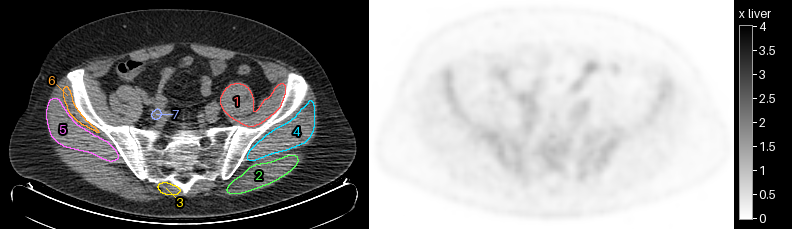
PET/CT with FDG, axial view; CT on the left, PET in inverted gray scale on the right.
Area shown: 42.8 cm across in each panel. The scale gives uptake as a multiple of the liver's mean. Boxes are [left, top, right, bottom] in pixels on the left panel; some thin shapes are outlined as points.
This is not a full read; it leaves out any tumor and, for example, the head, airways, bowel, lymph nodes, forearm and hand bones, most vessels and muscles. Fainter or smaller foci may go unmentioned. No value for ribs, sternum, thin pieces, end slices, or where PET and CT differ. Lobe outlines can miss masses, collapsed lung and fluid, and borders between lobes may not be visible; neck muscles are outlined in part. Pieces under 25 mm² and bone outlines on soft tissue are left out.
Pelvis.
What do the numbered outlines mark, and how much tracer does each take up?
1: left iliopsoas muscle, about 0.3 x liver
2: left gluteus maximus, about 0.2 x liver
3: right paraspinal muscles
4: left gluteus medius, about 0.3 x liver
5: right gluteus medius, about 0.3 x liver
6: right gluteus minimus
7: right iliac vein
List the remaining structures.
Left iliac artery: [212, 100, 217, 105]
Right iliac artery: [145, 99, 152, 105]
Left iliac vein: [205, 104, 218, 121]
Left paraspinal muscles: [194, 181, 210, 193]
Right gluteus maximus: outline 60,150 82,154 134,176 146,189 148,196 144,199 131,198 95,183 64,161 59,154; about 0.3 x liver
Right iliopsoas muscle: [86, 82, 141, 125]; about 0.4 x liver
Left iliac bone: outline 290,74 301,77 306,85 300,103 286,117 259,135 250,144 232,174 223,179 224,160 236,128 255,129 274,115 283,103; about 0.8 x liver
Right iliac bone: outline 76,70 82,70 82,83 95,113 111,126 127,126 130,129 129,134 140,156 141,178 131,170 107,134 78,110 72,83 68,78 68,74; about 0.8 x liver
Sacrum: [131, 128, 234, 192]; about 0.8 x liver